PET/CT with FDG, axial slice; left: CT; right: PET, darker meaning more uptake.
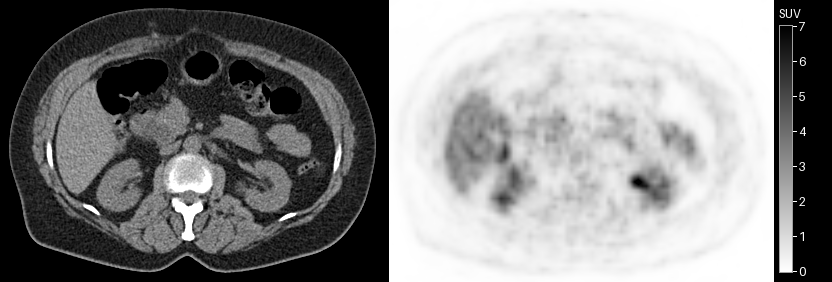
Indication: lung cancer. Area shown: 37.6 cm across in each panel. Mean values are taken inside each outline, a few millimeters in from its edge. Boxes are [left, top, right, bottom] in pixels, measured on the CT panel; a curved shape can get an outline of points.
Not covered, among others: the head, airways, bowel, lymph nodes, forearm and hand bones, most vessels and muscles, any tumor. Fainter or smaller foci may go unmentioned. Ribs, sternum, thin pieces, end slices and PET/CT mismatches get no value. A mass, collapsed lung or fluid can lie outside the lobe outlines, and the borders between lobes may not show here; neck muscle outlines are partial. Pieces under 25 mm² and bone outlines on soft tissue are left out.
Abdomen.
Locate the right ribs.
At [47, 141, 51, 165] and [84, 205, 97, 213].
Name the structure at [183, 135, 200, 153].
Aorta, SUVmean 1.4.
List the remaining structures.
Right kidney: [96, 158, 140, 210]; SUVmean 3.1
Vertebrae (parts of two levels): [176, 177, 209, 191] and [172, 198, 177, 205] and [175, 203, 202, 239]
Left deep back muscles: [195, 209, 255, 250]; SUVmean 0.9
Left psoas: [213, 168, 223, 194]
Left ribs: [333, 145, 340, 170] and [281, 212, 295, 219]
Stomach: [181, 51, 222, 84]; SUVmean 0.5
Liver: [56, 81, 115, 193]; SUVmean 3.0
Right psoas: [153, 169, 162, 197]
Left kidney: [244, 160, 291, 211]; SUVmean 2.9
Right deep back muscles: [123, 211, 180, 250]; SUVmean 0.8
Pancreas: [152, 98, 188, 142]; SUVmean 2.2
Inferior vena cava: [159, 143, 174, 154]
Increased uptake in or close to the left kidney lies at [243, 176, 260, 189]; peak above SUV 7, the top of the scale. Increased uptake in or close to the right kidney lies at [109, 196, 119, 202] and [113, 147, 117, 158]; highest among them: peak SUV 5.6 in this picture.